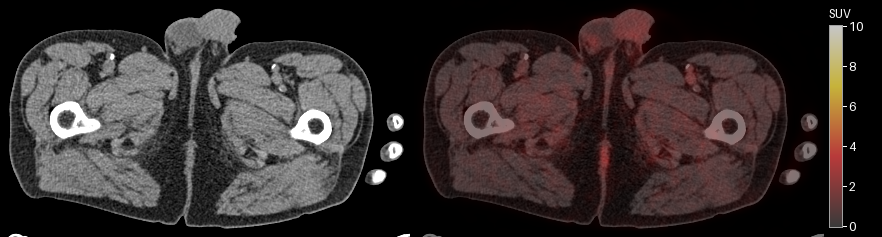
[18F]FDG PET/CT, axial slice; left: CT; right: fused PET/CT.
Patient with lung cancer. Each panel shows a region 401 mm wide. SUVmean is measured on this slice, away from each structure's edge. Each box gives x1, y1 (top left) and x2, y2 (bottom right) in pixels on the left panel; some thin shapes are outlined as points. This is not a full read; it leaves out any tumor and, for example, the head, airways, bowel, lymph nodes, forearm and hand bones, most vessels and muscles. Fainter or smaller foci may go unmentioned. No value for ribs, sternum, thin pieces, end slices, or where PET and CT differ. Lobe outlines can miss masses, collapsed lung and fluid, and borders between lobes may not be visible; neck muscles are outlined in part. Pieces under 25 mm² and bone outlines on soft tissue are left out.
Level of the upper thighs, below the pelvic bones.
Anatomy and uptake:
- Left gluteus maximus: x1=222 y1=156 x2=331 y2=212; SUVmean about 0.7
- Right gluteus maximus: x1=41 y1=149 x2=155 y2=203; SUVmean about 0.6
- Left femur: x1=290 y1=109 x2=331 y2=143; SUVmean about 0.7
- Right femur: x1=50 y1=101 x2=99 y2=137; SUVmean about 0.6